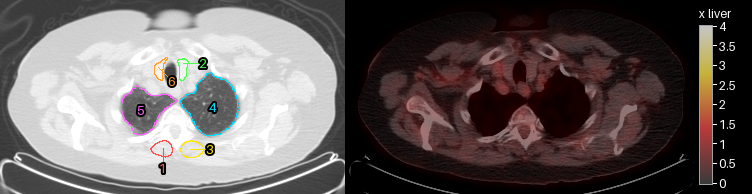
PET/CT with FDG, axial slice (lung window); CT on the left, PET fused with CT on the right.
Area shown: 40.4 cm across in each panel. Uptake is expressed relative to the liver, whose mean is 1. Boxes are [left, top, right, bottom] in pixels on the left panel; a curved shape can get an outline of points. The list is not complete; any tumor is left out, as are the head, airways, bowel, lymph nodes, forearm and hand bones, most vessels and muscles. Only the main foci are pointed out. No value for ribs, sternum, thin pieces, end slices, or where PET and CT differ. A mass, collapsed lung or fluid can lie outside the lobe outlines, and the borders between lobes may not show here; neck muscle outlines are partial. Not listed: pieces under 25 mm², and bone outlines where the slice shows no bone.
Level of the thoracic inlet.
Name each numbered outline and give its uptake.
1: right deep back muscles, mean uptake 0.3 times the liver's
2: left thyroid lobe
3: left deep back muscles, mean uptake 0.3 times the liver's
4: left upper lobe, mean uptake 0.2 times the liver's
5: right upper lobe, mean uptake 0.2 times the liver's
6: right thyroid lobe
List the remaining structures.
Left clavicle: [191, 45, 211, 59]
Right clavicle: [131, 49, 156, 65]
Left scapula: outline 279,104 286,105 287,108 277,114 268,133 266,140 273,149 271,152 265,151 266,143 259,135 247,135 241,139 252,130 261,132 269,123 273,107
Right scapula: outline 66,96 75,99 99,125 88,121 83,123 78,137 80,149 73,145 71,133 75,118 70,113 60,111 57,105; mean uptake 0.4 times the liver's
Vertebrae (parts of two levels): [162, 105, 185, 123] and outline 182,123 193,136 184,140 176,148 167,138 151,143 151,140 166,127 168,127 170,136 176,140 181,134 180,124
Right ribs: [118, 83, 130, 96] and [113, 111, 121, 122] and [129, 123, 161, 142]
Left ribs: [211, 64, 227, 77] and [236, 86, 245, 98] and [234, 114, 246, 129] and [187, 121, 193, 128]